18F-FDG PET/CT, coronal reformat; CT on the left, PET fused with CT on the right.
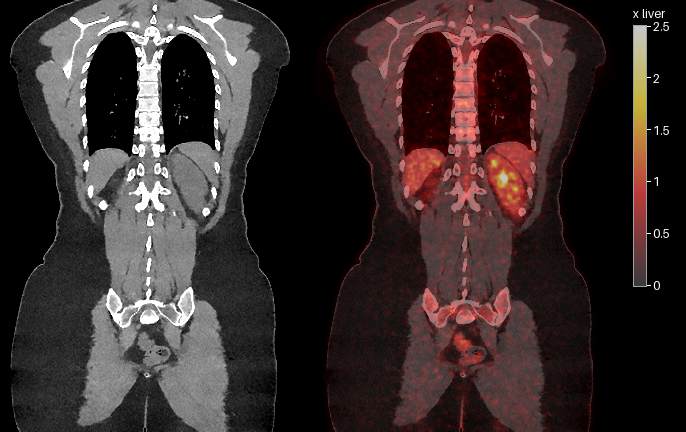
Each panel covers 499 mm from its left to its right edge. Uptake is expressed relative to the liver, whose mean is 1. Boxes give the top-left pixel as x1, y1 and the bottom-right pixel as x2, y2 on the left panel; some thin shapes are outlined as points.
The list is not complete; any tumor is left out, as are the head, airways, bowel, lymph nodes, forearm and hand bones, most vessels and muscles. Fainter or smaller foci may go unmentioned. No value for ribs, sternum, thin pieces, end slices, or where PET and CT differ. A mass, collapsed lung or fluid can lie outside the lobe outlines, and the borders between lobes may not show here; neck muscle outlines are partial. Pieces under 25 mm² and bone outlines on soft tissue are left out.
The plane lies in the back part of the trunk.
Left kidney x1=172 y1=152 x2=207 y2=211: mean uptake 1.3 times the liver's. Liver x1=90 y1=149 x2=126 y2=191: mean uptake on this slice 0.9 times the whole liver's mean. Left lower lobe, x1=161 y1=47 x2=214 y2=151, mean uptake 0.2 times the liver's. Right lower lobe, x1=85 y1=59 x2=137 y2=153, mean uptake 0.2 times the liver's. Left upper lobe, outline 182,32 193,37 202,47 207,56 209,66 191,50 181,46 168,46 169,41, mean uptake 0.3 times the liver's. Right upper lobe, x1=89 y1=31 x2=134 y2=69, mean uptake 0.2 times the liver's. Spleen x1=179 y1=141 x2=215 y2=180: mean uptake 0.8 times the liver's. Left deep back muscles x1=152 y1=204 x2=192 y2=300 and x1=157 y1=1 x2=173 y2=33: mean uptake 0.2 times the liver's. Right deep back muscles, x1=107 y1=200 x2=146 y2=304 and x1=130 y1=1 x2=150 y2=31, mean uptake 0.2 times the liver's. Left gluteus maximus, x1=161 y1=302 x2=221 y2=431, mean uptake 0.2 times the liver's. Right gluteus maximus x1=82 y1=298 x2=132 y2=421: mean uptake 0.2 times the liver's. The left ilium is at x1=178 y1=287 x2=193 y2=324, mean uptake 0.6 times the liver's. The right ilium is at x1=107 y1=287 x2=120 y2=320, mean uptake 0.7 times the liver's. Sacrum, outline 147,288 150,290 149,300 162,302 163,305 173,302 174,309 181,313 178,320 179,324 173,324 167,316 161,314 153,302 145,301 137,311 132,313 128,324 125,326 119,325 118,313 121,312 123,307 134,305 138,300 144,300 147,297 and x1=140 y1=310 x2=158 y2=322, mean uptake 0.6 times the liver's. Left scapula at outline 217,14 220,14 220,16 213,22 213,25 223,36 226,50 230,55 235,57 233,65 227,58 222,37 206,21 196,16 211,17. The right scapula is at outline 71,16 75,16 82,22 93,21 101,17 106,17 106,19 96,20 83,29 74,47 70,73 66,76 63,66 69,60 75,41 80,34 80,27 71,20. Vertebrae (parts of 17 levels), x1=152 y1=4 x2=156 y2=9 and x1=149 y1=14 x2=155 y2=21 and x1=133 y1=20 x2=139 y2=25 and x1=168 y1=22 x2=171 y2=28 and x1=144 y1=25 x2=159 y2=35 and x1=135 y1=34 x2=148 y2=43 and x1=154 y1=36 x2=165 y2=43 and x1=140 y1=47 x2=146 y2=64 and x1=149 y1=50 x2=157 y2=65 and x1=138 y1=66 x2=157 y2=80 and x1=138 y1=81 x2=157 y2=95 and x1=138 y1=96 x2=159 y2=110 and x1=138 y1=111 x2=158 y2=125 and x1=138 y1=126 x2=158 y2=140 and x1=152 y1=144 x2=159 y2=155 and x1=138 y1=145 x2=144 y2=155 and x1=154 y1=162 x2=160 y2=173 and x1=136 y1=164 x2=143 y2=174 and x1=133 y1=181 x2=169 y2=208 and x1=135 y1=202 x2=139 y2=210 and x1=160 y1=202 x2=164 y2=210 and x1=147 y1=212 x2=153 y2=224 and x1=146 y1=236 x2=150 y2=249 and x1=146 y1=257 x2=150 y2=270 and x1=146 y1=276 x2=148 y2=284, mean uptake 0.8 times the liver's. Right ribs at x1=97 y1=21 x2=126 y2=35 and x1=127 y1=31 x2=134 y2=39 and x1=87 y1=45 x2=95 y2=55 and x1=135 y1=47 x2=140 y2=56 and x1=82 y1=62 x2=89 y2=71 and x1=136 y1=62 x2=139 y2=70 and x1=80 y1=79 x2=85 y2=88 and x1=80 y1=96 x2=84 y2=106 and x1=135 y1=110 x2=137 y2=116 and x1=82 y1=115 x2=85 y2=125 and x1=134 y1=126 x2=137 y2=133 and x1=83 y1=136 x2=86 y2=148 and x1=132 y1=146 x2=137 y2=151 and x1=83 y1=160 x2=87 y2=171 and x1=127 y1=169 x2=135 y2=180 and x1=88 y1=186 x2=92 y2=198 and x1=98 y1=201 x2=106 y2=210. The left ribs are at x1=178 y1=26 x2=205 y2=41 and x1=165 y1=36 x2=171 y2=41 and x1=158 y1=49 x2=162 y2=58 and x1=207 y1=52 x2=213 y2=63 and x1=157 y1=64 x2=159 y2=70 and x1=213 y1=70 x2=217 y2=78 and x1=214 y1=85 x2=219 y2=93 and x1=214 y1=100 x2=218 y2=109 and x1=214 y1=119 x2=217 y2=129 and x1=159 y1=126 x2=162 y2=133 and x1=214 y1=140 x2=218 y2=150 and x1=160 y1=146 x2=164 y2=151 and x1=214 y1=162 x2=218 y2=173 and x1=161 y1=167 x2=167 y2=176 and x1=211 y1=187 x2=215 y2=198 and x1=202 y1=207 x2=208 y2=215.
Increased uptake in or close to the left kidney lies at x1=183 y1=172 x2=190 y2=183; peak above 2.5 times the liver's mean, the top of the scale.